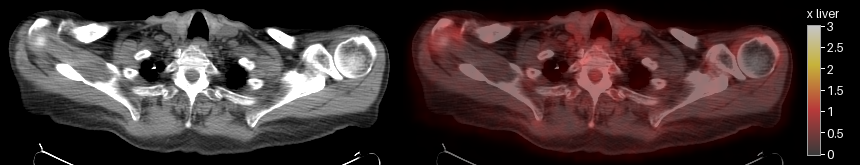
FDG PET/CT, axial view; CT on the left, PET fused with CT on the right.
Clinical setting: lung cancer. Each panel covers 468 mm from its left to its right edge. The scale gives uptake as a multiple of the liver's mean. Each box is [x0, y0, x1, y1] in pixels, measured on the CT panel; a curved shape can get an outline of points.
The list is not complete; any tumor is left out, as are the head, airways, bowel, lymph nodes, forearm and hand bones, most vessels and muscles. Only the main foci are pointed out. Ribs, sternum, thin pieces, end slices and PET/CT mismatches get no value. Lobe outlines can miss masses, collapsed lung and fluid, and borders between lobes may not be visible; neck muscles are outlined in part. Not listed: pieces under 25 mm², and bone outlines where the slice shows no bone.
Level of the thoracic inlet.
Anatomy and uptake:
- Left upper lobe: [228, 67, 245, 87]
- Right upper lobe: [142, 62, 156, 79]
- Left thyroid lobe: [207, 20, 218, 34]
- Right thyroid lobe: [178, 21, 187, 36]
- Left deep back muscles: [195, 95, 220, 121]; mean uptake 0.4 times the liver's
- Right deep back muscles: [163, 89, 187, 120]; mean uptake 0.4 times the liver's
- Left clavicle: [269, 30, 293, 47]
- Right clavicle: [70, 25, 106, 42] and [57, 22, 66, 33]; mean uptake 0.3 times the liver's
- Left humerus: [333, 36, 375, 77]; mean uptake 0.2 times the liver's
- Left scapula: outline 315,44 321,45 332,57 342,77 336,79 326,75 322,89 273,109 252,125 259,111 277,104 287,94 285,83 291,76 313,72 313,66 303,57 303,53; mean uptake 0.3 times the liver's
- Right scapula: outline 110,63 119,71 120,76 116,81 118,90 132,107 135,118 124,105 107,94 65,76 56,68 58,64 68,64 90,82 106,82 114,74 109,71 and [28, 19, 55, 50]; mean uptake 0.5 times the liver's
- Vertebrae (parts of three levels): [178, 47, 208, 65] and [173, 65, 208, 104] and [204, 89, 218, 100] and [164, 90, 174, 98]; mean uptake 0.7 times the liver's
- Right ribs: [135, 50, 151, 59] and [166, 64, 174, 70] and [125, 69, 137, 78] and [136, 85, 164, 95]
- Left ribs: [238, 58, 253, 69] and [209, 64, 217, 73] and [247, 79, 261, 89] and [217, 89, 252, 103]